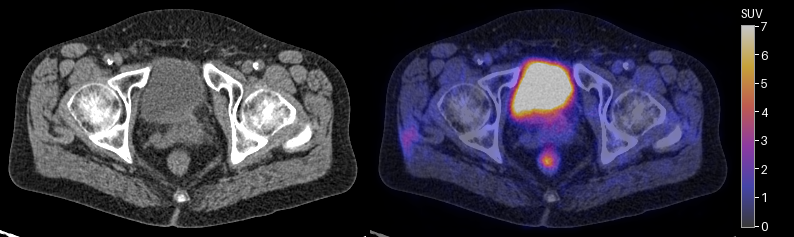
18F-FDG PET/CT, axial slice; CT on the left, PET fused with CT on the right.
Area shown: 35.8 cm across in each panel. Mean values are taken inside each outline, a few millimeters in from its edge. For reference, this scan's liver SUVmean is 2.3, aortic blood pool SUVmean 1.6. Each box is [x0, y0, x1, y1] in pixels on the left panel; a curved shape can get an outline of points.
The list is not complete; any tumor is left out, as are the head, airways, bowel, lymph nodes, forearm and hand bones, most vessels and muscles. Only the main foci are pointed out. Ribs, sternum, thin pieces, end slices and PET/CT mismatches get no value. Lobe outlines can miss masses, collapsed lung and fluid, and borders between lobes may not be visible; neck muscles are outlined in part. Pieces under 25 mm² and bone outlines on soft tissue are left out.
Pelvis.
Structures:
Urinary bladder: [143, 57, 205, 118]; peak above SUV 7, the top of the scale
Left femoral artery: [254, 59, 264, 69]
Right femoral artery: [104, 55, 111, 63]
Left femoral vein: [241, 61, 253, 72]
Right femoral vein: [112, 53, 122, 65]
Left gluteus maximus: outline 322,146 327,147 330,162 316,177 257,192 217,208 206,208 200,203 201,193 209,186 237,173 299,158; SUVmean 0.6
Right gluteus maximus: outline 38,142 137,179 153,190 156,203 153,206 135,205 80,180 40,171 35,162; SUVmean 0.6
Right gluteus medius: [29, 93, 57, 140]; SUVmean 1.2
Right gluteus minimus: [49, 107, 62, 128]
Left iliopsoas: [263, 66, 294, 95]; SUVmean 1.0
Right iliopsoas: [75, 58, 102, 75]; SUVmean 0.9
Left acetabulum, superior pubic ramus and ischium: outline 206,62 239,82 242,95 236,107 237,120 244,121 267,139 264,145 237,163 231,162 229,95 208,85 203,77; SUVmean 0.9
Right hip bone around the acetabulum: outline 145,67 151,67 145,85 130,95 127,146 131,158 126,162 116,152 97,145 89,136 111,126 118,109 123,108 123,99 116,89 112,91 109,79; SUVmean 0.9
Coccyx or lowest sacrum: [175, 192, 185, 200]
Left femur: [242, 88, 311, 148]; SUVmean 0.6
Right femur: [67, 83, 120, 135]; SUVmean 0.6
There is increased uptake outside the named organs at [173, 157, 181, 164] (peak SUV 5.6 in this picture).